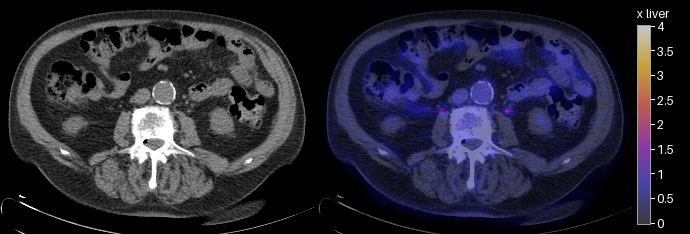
18F-FDG PET/CT, axial slice; left: CT; right: fused PET/CT.
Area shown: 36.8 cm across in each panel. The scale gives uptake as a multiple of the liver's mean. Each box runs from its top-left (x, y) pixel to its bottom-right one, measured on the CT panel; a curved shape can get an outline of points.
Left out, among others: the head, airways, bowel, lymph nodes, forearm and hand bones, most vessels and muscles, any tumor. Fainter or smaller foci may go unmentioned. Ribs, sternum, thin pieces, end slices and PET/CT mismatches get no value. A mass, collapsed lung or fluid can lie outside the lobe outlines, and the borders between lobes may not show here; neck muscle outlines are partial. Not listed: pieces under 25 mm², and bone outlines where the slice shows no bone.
The slice passes through the abdomen.
Structures:
Left kidney: (210, 107) to (234, 133)
Right kidney: (63, 116) to (85, 133)
Aorta: (153, 80) to (175, 104); mean uptake 0.8 times the liver's
Inferior vena cava: (133, 88) to (149, 102)
Left deep back muscles: (159, 158) to (209, 202); mean uptake 0.3 times the liver's
Right deep back muscles: (96, 159) to (148, 200); mean uptake 0.3 times the liver's
Left psoas: (178, 114) to (198, 145); mean uptake 0.3 times the liver's
Right psoas: (115, 113) to (129, 144); mean uptake 0.4 times the liver's
Vertebrae (parts of two levels): outline (144, 108) (163, 109) (170, 121) (173, 142) (192, 154) (159, 153) (155, 161) (154, 187) (149, 186) (152, 176) (150, 153) (143, 151) (132, 158) (128, 152) (121, 151) (135, 144) (134, 120) and (140, 154) to (146, 161) and (157, 154) to (165, 161); mean uptake 0.7 times the liver's